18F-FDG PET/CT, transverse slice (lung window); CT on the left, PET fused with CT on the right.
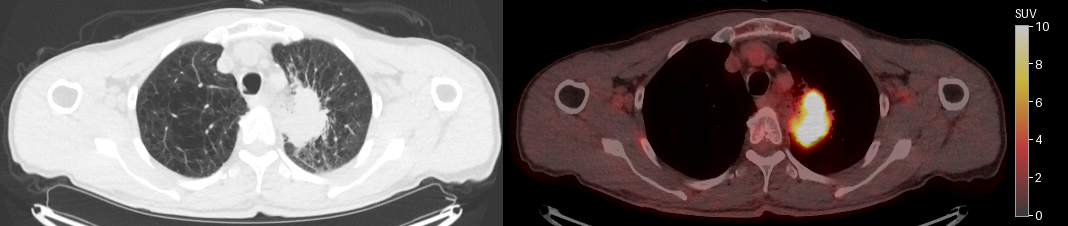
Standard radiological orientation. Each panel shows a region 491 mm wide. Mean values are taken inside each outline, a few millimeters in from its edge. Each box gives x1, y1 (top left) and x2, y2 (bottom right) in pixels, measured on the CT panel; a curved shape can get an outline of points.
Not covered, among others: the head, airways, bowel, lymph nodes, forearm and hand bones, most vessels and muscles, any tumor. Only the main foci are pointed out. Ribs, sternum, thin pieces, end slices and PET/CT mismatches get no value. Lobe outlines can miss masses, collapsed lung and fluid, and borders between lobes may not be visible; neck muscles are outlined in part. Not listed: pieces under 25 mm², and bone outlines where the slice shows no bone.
The slice passes through the chest.
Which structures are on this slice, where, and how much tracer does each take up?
[{"structure": "left upper lobe", "location": "x1=271 y1=39 x2=371 y2=173", "uptake": "SUVmean 0.4"}, {"structure": "right upper lobe", "location": "x1=135 y1=40 x2=248 y2=178", "uptake": "SUVmean 0.2"}, {"structure": "aorta", "location": "x1=289 y1=117 x2=310 y2=136"}, {"structure": "left deep back muscles", "location": "x1=264 y1=167 x2=290 y2=192", "uptake": "SUVmean 0.9"}, {"structure": "right deep back muscles", "location": "x1=226 y1=165 x2=254 y2=191", "uptake": "SUVmean 0.9"}, {"structure": "left humerus", "location": "x1=431 y1=77 x2=461 y2=109", "uptake": "SUVmean 0.5"}, {"structure": "right humerus", "location": "x1=48 y1=79 x2=81 y2=113", "uptake": "SUVmean 0.5"}, {"structure": "left scapula", "location": "outline 395,138 403,139 403,147 397,156 383,161 359,182 329,195 334,187 349,185 363,176 381,158", "uptake": "SUVmean 0.8"}, {"structure": "right scapula", "location": "outline 97,138 110,140 133,174 159,189 176,192 178,198 156,190 134,177 116,158 98,150", "uptake": "SUVmean 0.8"}, {"structure": "sternum", "location": "x1=224 y1=18 x2=286 y2=38"}, {"structure": "vertebrae (parts of two levels)", "location": "x1=241 y1=109 x2=274 y2=144 and outline 241,151 255,158 276,153 276,158 264,168 259,186 255,170 240,158 and x1=280 y1=166 x2=289 y2=176", "uptake": "SUVmean 1.7"}, {"structure": "right ribs", "location": "x1=160 y1=42 x2=177 y2=58 and x1=128 y1=89 x2=136 y2=108 and x1=135 y1=140 x2=151 y2=165 and x1=185 y1=176 x2=217 y2=188"}, {"structure": "left ribs", "location": "x1=336 y1=41 x2=353 y2=60 and x1=373 y1=96 x2=380 y2=117 and x1=355 y1=142 x2=371 y2=166 and x1=278 y1=151 x2=319 y2=181"}]
Increased uptake in the chest, left of the midline, next to the left upper lobe covers x1=281 y1=89 x2=324 y2=150 (peak above SUV 10, the top of the scale).